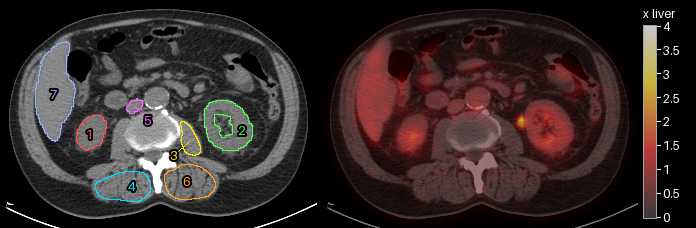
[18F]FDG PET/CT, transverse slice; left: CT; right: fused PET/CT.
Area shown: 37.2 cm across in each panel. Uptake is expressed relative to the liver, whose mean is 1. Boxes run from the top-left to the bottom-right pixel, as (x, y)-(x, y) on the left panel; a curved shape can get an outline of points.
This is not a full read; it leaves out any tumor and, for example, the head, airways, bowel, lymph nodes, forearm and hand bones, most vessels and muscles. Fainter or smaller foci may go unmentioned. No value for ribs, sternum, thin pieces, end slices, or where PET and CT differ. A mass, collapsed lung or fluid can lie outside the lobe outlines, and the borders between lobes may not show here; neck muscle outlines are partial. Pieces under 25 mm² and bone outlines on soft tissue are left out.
Abdomen.
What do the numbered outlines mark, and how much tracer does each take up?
1: right kidney, mean uptake 1.1 times the liver's
2: left kidney, mean uptake 1.1 times the liver's
3: left psoas, mean uptake 0.3 times the liver's
4: right deep back muscles, mean uptake 0.3 times the liver's
5: inferior vena cava
6: left deep back muscles, mean uptake 0.3 times the liver's
7: liver, mean uptake on this slice 1.0 times the whole liver's mean
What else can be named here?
Pancreas: (124, 76)-(144, 88)
Aorta: (144, 87)-(169, 107); mean uptake 0.8 times the liver's
Right psoas: (111, 121)-(127, 160); mean uptake 0.3 times the liver's
Vertebrae (parts of two levels): (164, 153)-(175, 166) and (143, 157)-(169, 192) and (138, 158)-(142, 163)
On PET there is increased uptake at (197, 117)-(203, 126), in or next to the left kidney (peak uptake 3.0 times the liver's mean).